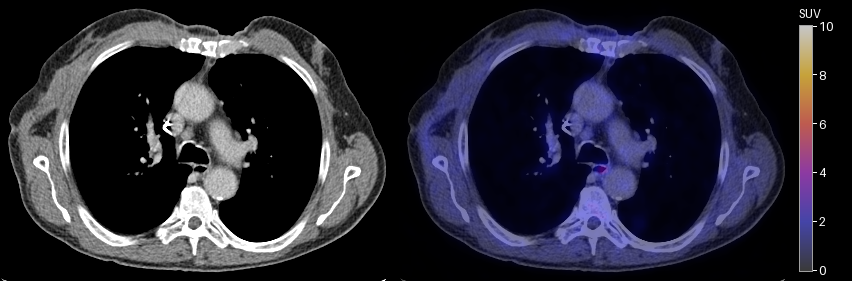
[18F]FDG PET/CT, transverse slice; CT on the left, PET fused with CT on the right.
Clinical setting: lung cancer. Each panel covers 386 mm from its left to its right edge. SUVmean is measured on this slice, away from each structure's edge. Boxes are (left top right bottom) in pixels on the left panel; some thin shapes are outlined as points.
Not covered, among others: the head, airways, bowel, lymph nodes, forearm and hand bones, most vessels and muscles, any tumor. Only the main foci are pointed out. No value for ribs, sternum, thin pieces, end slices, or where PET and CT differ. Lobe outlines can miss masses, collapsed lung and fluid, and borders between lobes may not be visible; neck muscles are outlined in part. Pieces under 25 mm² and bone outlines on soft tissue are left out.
Chest.
On this slice:
Left lower lobe: (219 190 306 240); SUVmean 0.3
Right lower lobe: (135 207 172 232)
Left upper lobe: (209 55 320 200); SUVmean 0.4
Right upper lobe: (70 47 203 232); SUVmean 0.4
Aorta: (173 84 212 122) and (204 167 237 199); SUVmean 1.3
Pulmonary artery: (210 123 238 160); SUVmean 1.2
Left deep back muscles: (198 240 232 260); SUVmean 1.2
Right deep back muscles: (147 238 189 257); SUVmean 1.3
Left scapula: outline 349,166 357,167 359,174 345,183 343,195 339,201 322,222 317,224 318,218 325,214 341,195 344,173
Right scapula: outline 39,156 48,160 48,171 56,200 66,210 69,221 65,219 54,201 48,175 34,164 34,160
Sternum: (187 38 219 56)
Vertebrae (parts of two levels): outline 193,187 193,200 199,199 201,190 208,198 211,207 209,225 220,233 225,246 216,245 203,234 194,237 179,234 168,243 162,242 164,230 181,220 182,192 and (190 238 197 252); SUVmean 1.7
Right ribs: (90 41 130 71) and (59 123 69 171) and (156 208 178 236) and outline 79,209 83,209 99,226 113,235 125,236 135,242 128,245 105,242 87,226
Left ribs: (284 58 317 92) and (319 143 328 182) and outline 215,211 230,232 249,243 277,240 299,224 303,225 282,248 252,251 228,243 213,224
Focal uptake in the chest, near the midline, next to the aorta, at (200 166 207 173): peak SUV 3.5 in this picture.